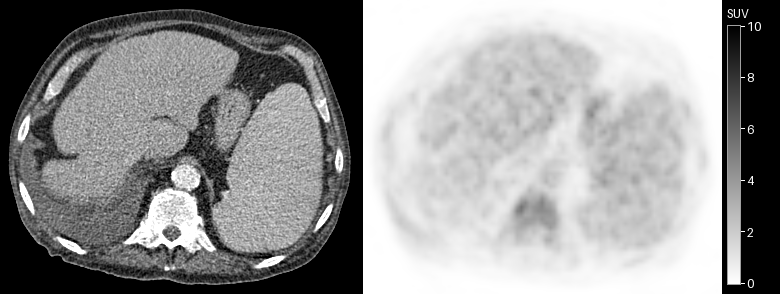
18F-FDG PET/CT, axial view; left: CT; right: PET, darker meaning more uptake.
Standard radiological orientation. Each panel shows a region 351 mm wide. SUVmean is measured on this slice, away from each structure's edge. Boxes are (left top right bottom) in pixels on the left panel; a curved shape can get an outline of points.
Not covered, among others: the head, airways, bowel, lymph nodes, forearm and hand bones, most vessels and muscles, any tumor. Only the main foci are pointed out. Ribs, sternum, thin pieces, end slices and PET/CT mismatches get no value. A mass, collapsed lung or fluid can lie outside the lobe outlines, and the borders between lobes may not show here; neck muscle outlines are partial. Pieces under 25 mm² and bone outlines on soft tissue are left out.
The slice passes through the abdomen.
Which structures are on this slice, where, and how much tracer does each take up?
| Structure | Location | Uptake |
|---|---|---|
| liver | (42 30 238 205) | - |
| spleen | (215 83 321 251) | - |
| stomach with its contents | (215 89 251 149) | - |
| aorta | (172 164 200 189) | mean SUV 2.2 |
| IVC | (135 149 149 157) | - |
| left paraspinal muscles | (175 252 231 273) | mean SUV 0.8 |
| right paraspinal muscles | (110 247 164 268) | mean SUV 0.8 |
| vertebra | (141 189 200 251) | mean SUV 3.7 |
| right ribs | (47 87 54 94) and (19 113 29 139) and (19 181 32 211) and (124 223 146 243) and (56 237 83 253) | - |
| left ribs | (318 98 328 120) and (336 149 341 169) and (316 204 332 228) and (197 230 215 251) and (256 255 284 266) | - |